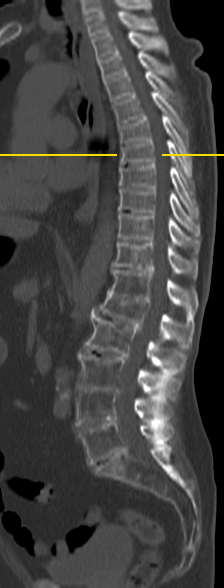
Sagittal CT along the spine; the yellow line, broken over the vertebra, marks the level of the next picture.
The line runs through the body of T7.
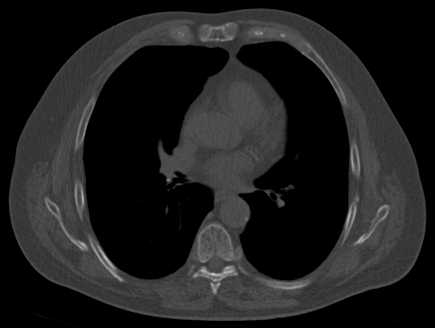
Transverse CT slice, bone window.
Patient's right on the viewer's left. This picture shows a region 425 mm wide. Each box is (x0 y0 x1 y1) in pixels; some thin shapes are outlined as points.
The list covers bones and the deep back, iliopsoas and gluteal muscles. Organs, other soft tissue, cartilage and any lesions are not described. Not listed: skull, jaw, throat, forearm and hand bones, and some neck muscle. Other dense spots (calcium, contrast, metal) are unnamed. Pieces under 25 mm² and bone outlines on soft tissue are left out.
| Structure | Location |
|---|---|
| part of T6 | (211 282 220 292) |
| T7 vertebra | (197 224 233 263) and (193 268 236 281) |
| left 5th rib | outline 306,42 320,56 337,81 346,104 342,104 324,71 302,53 308,49 |
| left 6th rib | (351 144 360 178) |
| left 7th rib | (342 196 358 244) |
| left 8th rib | (258 278 307 288) and (237 258 245 272) |
| right 5th rib | outline 93,97 93,107 87,119 83,141 74,150 80,119 84,115 85,107 |
| right 6th rib | (74 182 84 218) |
| right 7th rib | outline 90,238 103,251 107,260 116,268 119,277 124,281 114,277 99,260 91,246 |
| sternum | (200 26 233 41) |
| left scapula | outline 384,205 389,207 385,217 364,241 355,244 369,229 378,210 |
| right scapula | outline 46,198 57,206 66,231 84,243 87,250 79,248 66,235 58,219 48,209 45,203 |
| left deep back muscles | (222 279 263 300) |
| right deep back muscles | (168 279 209 301) |